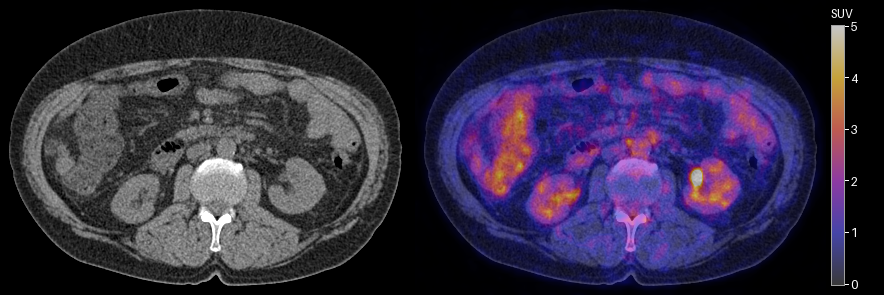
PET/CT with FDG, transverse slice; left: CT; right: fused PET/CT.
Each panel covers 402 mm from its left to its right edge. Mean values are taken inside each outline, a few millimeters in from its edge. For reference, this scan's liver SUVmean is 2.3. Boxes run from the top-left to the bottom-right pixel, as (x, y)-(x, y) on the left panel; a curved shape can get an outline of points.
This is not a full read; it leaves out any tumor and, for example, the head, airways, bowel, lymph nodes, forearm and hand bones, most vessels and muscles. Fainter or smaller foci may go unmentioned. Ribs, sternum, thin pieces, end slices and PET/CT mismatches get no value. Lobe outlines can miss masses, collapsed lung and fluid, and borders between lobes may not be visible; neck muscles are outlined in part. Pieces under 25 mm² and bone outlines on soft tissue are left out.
Abdominal level.
[{"structure": "left kidney", "location": "(269, 158)-(325, 214)", "uptake": "SUVmean 2.7, above the liver"}, {"structure": "right kidney", "location": "(110, 175)-(159, 223)", "uptake": "SUVmean 2.4, similar to the liver"}, {"structure": "pancreas", "location": "(183, 127)-(202, 137)"}, {"structure": "aorta", "location": "(215, 138)-(236, 157)", "uptake": "SUVmean 2.4, similar to the liver"}, {"structure": "inferior vena cava", "location": "(186, 144)-(208, 158)"}, {"structure": "left deep back muscles", "location": "(223, 219)-(294, 266)", "uptake": "SUVmean 0.9"}, {"structure": "right deep back muscles", "location": "(138, 219)-(208, 263)", "uptake": "SUVmean 0.9"}, {"structure": "left psoas", "location": "(246, 170)-(259, 209)", "uptake": "SUVmean 1.2"}, {"structure": "right psoas", "location": "(175, 167)-(189, 203)", "uptake": "SUVmean 1.0"}, {"structure": "vertebrae (parts of two levels)", "location": "(197, 159)-(239, 174) and outline (206, 211) (213, 216) (215, 221) (221, 216) (229, 216) (229, 221) (220, 227) (217, 236) (220, 247) (217, 251) (210, 249) (212, 225) (201, 218)"}]
Increased uptake in or close to the left kidney lies at (276, 169)-(287, 188); peak above SUV 5, the top of the scale.